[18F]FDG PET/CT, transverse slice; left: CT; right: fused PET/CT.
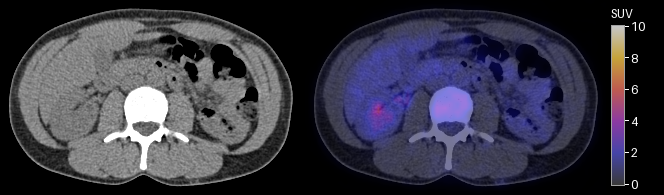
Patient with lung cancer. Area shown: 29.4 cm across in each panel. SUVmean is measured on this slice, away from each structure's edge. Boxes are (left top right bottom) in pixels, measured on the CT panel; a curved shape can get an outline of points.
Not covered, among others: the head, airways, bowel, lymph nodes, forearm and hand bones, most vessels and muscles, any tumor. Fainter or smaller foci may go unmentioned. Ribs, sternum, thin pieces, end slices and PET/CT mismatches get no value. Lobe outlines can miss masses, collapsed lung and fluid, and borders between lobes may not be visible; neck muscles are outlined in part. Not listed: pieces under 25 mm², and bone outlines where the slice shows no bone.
Abdomen.
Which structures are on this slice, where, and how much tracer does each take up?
Gallbladder, (95 48 112 70), mean SUV 1.3, similar to the liver. The right kidney is at (48 88 97 137), mean SUV 2.1, above the liver. Liver, outline 115,29 128,29 135,34 160,34 151,39 133,39 120,50 99,47 94,54 95,76 83,85 61,91 52,103 47,120 42,119 39,98 42,72 47,64 72,41 98,37, mean SUV 1.5. The pancreas is at (118 60 140 70). Aorta: (147 72 163 85). IVC at (121 75 143 88). The left paraspinal muscles are at (150 141 217 176), mean SUV 0.5. The right paraspinal muscles are at (73 143 138 176), mean SUV 0.5. Left psoas muscle (170 94 192 130): mean SUV 0.6. Right psoas muscle, (99 92 123 130), mean SUV 0.6. Vertebra (123 87 167 122) and outline 130,125 131,130 143,137 149,137 162,128 169,131 163,133 159,141 153,139 147,145 144,168 140,168 142,145 133,141 129,135 103,141 111,134 122,133 and (177 134 187 141): mean SUV 2.4.
On PET there is increased uptake at (70 106 75 113), in or next to the right kidney (SUV up to 4.8 here).